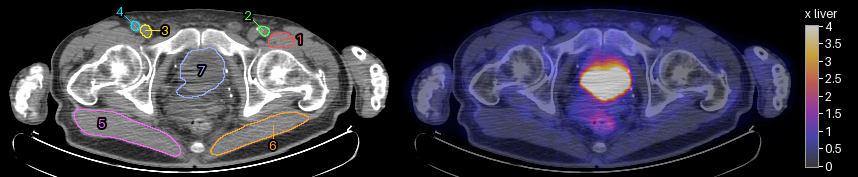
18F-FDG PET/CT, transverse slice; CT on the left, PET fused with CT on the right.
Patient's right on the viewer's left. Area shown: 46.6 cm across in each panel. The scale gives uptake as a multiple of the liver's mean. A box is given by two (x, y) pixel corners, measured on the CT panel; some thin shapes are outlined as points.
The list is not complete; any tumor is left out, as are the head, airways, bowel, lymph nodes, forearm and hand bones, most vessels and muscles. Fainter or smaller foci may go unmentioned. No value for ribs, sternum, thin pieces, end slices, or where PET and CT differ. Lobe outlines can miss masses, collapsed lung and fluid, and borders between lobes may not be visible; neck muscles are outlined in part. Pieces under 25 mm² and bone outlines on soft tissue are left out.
The slice passes through the pelvis.
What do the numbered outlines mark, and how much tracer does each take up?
1: left iliopsoas muscle, about 0.3 x liver
2: left femoral artery
3: right femoral vein
4: right femoral artery
5: right gluteus maximus, about 0.3 x liver
6: left gluteus maximus, about 0.3 x liver
7: bladder, peak above the display maximum of 4 x liver
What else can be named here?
Left femoral vein: (247, 29)-(258, 40)
Right iliopsoas muscle: (105, 27)-(134, 41); about 0.4 x liver
Left acetabulum, ischium and pubis: outline (208, 29) (221, 31) (238, 44) (258, 51) (259, 54) (251, 64) (250, 75) (279, 96) (264, 104) (257, 112) (244, 116) (246, 84) (242, 59) (238, 54) (226, 55) (210, 45) (204, 45) (202, 33); about 0.3 x liver
Right acetabulum, ischium and pubis: outline (184, 29) (195, 29) (198, 32) (197, 44) (175, 53) (162, 53) (158, 57) (150, 86) (152, 113) (146, 113) (118, 91) (147, 75) (149, 64) (141, 53) (141, 47) (164, 42); about 0.5 x liver
Coccyx or lowest sacrum: (191, 143)-(202, 152)
Left femur: (257, 49)-(328, 110); about 0.2 x liver
Right femur: (67, 44)-(142, 104); about 0.3 x liver
Increased uptake in or close to the bladder lies at (177, 59)-(229, 101); peak above the display maximum of 4 x liver.